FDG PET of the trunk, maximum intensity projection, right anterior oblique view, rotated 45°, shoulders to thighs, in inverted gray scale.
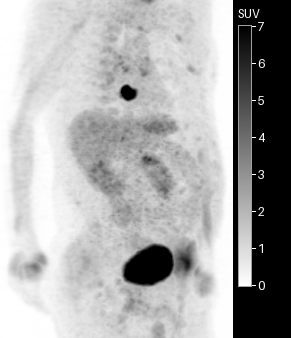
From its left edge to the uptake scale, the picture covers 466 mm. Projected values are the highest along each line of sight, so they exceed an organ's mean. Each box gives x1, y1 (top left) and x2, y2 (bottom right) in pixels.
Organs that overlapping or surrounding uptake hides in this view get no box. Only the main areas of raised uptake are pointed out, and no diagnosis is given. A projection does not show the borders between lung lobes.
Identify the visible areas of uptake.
The liver is at x1=66 y1=108 x2=175 y2=183, around SUV 2.5 as projected. Left kidney x1=133 y1=151 x2=176 y2=203: SUV up to 5.7 here. The right kidney is at x1=81 y1=158 x2=129 y2=198, SUV up to 4.4 here. Bladder, x1=120 y1=242 x2=176 y2=287, peak above the display maximum of SUV 7.
Focal uptake in the left lung field, in or next to the lower lobe of the left lung, at x1=117 y1=83 x2=138 y2=102: peak above the display maximum of SUV 7. There is a focus of increased uptake over the left gluteus medius (SUV up to 6.5 here), at x1=174 y1=245 x2=192 y2=272. Focal uptake in the chest, left of the midline, at x1=120 y1=65 x2=129 y2=72: SUV up to 4.1 here. A focus of increased uptake lies in the lower neck, near the midline, at x1=140 y1=0 x2=154 y2=5; SUV up to 4.0 here. A focus of increased uptake lies in the chest, near the midline, at x1=113 y1=60 x2=124 y2=71; SUV up to 3.5 here.